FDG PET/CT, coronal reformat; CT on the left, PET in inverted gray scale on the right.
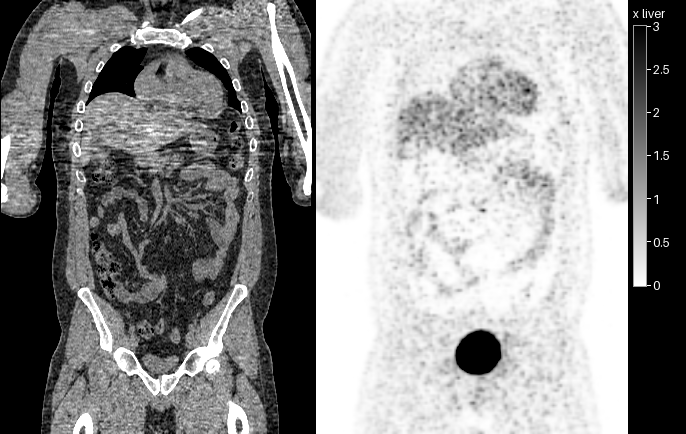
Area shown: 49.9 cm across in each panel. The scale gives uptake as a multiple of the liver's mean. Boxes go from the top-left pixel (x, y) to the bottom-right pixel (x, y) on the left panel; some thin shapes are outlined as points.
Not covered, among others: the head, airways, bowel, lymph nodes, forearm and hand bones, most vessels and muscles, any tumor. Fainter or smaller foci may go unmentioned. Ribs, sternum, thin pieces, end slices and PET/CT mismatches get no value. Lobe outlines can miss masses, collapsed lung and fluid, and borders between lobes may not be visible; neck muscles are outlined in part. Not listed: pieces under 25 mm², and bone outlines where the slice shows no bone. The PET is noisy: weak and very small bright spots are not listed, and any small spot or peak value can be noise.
The plane lies in the front part of the trunk.
Anatomy and uptake:
- Bladder: (142, 353) to (177, 371); peak above the display maximum of 3 x liver
- Gallbladder: (89, 141) to (109, 163); about 0.5 x liver
- Liver: (80, 94) to (204, 166); mean uptake on this slice 1.0 times the whole liver's mean
- Middle lobe of the right lung: (87, 67) to (141, 103); about 0.2 x liver
- Upper lobe of the left lung: outline (190, 50) (206, 51) (223, 67) (234, 89) (240, 112) (229, 106) (229, 92) (224, 87) (224, 84) (206, 69) (194, 64) (186, 55) (187, 51); about 0.2 x liver
- Upper lobe of the right lung: (103, 48) to (145, 69); about 0.2 x liver
- Pancreas: (147, 155) to (183, 176); about 0.4 x liver
- Stomach with its contents: (189, 128) to (218, 156) and (135, 154) to (159, 168); about 0.4 x liver
- Heart muscle: (175, 70) to (222, 115); about 1.1 x liver
- Right atrium: (134, 66) to (159, 102); about 0.8 x liver
- Left ventricle: (186, 76) to (217, 109); about 1.2 x liver
- Right ventricle: (152, 59) to (191, 115); about 0.9 x liver
- Left iliac artery: (188, 324) to (191, 329)
- Right iliac artery: (129, 325) to (134, 333)
- Left iliac vein: (185, 331) to (193, 348)
- Right external iliac vein: (129, 334) to (137, 349)
- Pulmonary artery: (173, 57) to (182, 61)
- Left gluteus medius: (232, 301) to (254, 355); about 0.4 x liver
- Right gluteus medius: (65, 311) to (83, 354); about 0.3 x liver
- Left gluteus minimus: (224, 311) to (240, 360); about 0.2 x liver
- Right gluteus minimus: (82, 304) to (95, 345); about 0.3 x liver
- Left iliopsoas muscle: outline (229, 290) (231, 292) (229, 293) (226, 307) (210, 331) (208, 338) (204, 344) (194, 344) (190, 332) (191, 325) (198, 323) (222, 300) and (216, 365) to (232, 401); about 0.3 x liver
- Right iliopsoas muscle: (96, 298) to (129, 346) and (90, 371) to (107, 398); about 0.3 x liver
- Left iliac bone, acetabulum and pubis: outline (235, 284) (243, 284) (246, 287) (246, 295) (234, 306) (229, 314) (225, 329) (221, 334) (220, 351) (217, 354) (208, 354) (203, 367) (196, 373) (181, 374) (167, 395) (164, 395) (161, 392) (163, 375) (173, 374) (182, 366) (186, 355) (191, 350) (197, 347) (205, 347) (208, 344) (214, 327) (227, 307); about 0.5 x liver
- Right pelvic bone: outline (118, 347) (123, 347) (133, 353) (142, 370) (152, 378) (157, 378) (158, 390) (154, 395) (147, 388) (139, 374) (127, 374) (125, 370) (122, 370) (115, 360) (115, 350); about 0.5 x liver
- Right iliac bone: outline (82, 287) (87, 287) (89, 290) (107, 330) (111, 334) (111, 349) (109, 351) (100, 346) (100, 334) (96, 329) (93, 315) (88, 306) (77, 295) (77, 292); about 0.4 x liver
- Left clavicle: (182, 10) to (200, 22)
- Right clavicle: (142, 22) to (146, 25)
- Left femur: (227, 399) to (248, 433) and (205, 358) to (219, 374); about 0.2 x liver
- Right femur: (73, 412) to (92, 433); about 0.2 x liver
- Left humerus: outline (269, 1) (274, 6) (274, 25) (277, 37) (293, 72) (299, 99) (309, 120) (311, 139) (311, 190) (309, 194) (305, 194) (303, 191) (307, 161) (289, 110) (272, 50) (271, 25) (267, 9); about 0.2 x liver
- Right humerus: (0, 133) to (10, 176) and (0, 183) to (6, 197)
- Sternum: (140, 26) to (180, 46)
- Right ribs: (110, 44) to (120, 50) and (96, 62) to (103, 71) and (84, 82) to (91, 91) and (77, 101) to (83, 112) and (75, 120) to (81, 131) and (73, 144) to (79, 156) and (76, 170) to (84, 181)
- Left ribs: (185, 40) to (189, 44) and (202, 44) to (212, 52) and (220, 59) to (228, 68) and (232, 79) to (239, 90) and (241, 101) to (246, 112) and (244, 117) to (252, 128) and (249, 139) to (256, 150) and (244, 169) to (251, 181) and (247, 192) to (252, 198)
Increased uptake in or close to the bladder lies at (139, 330) to (184, 374); peak above the display maximum of 3 x liver. The bladder's area of uptake on PET is larger than its outline on the CT.